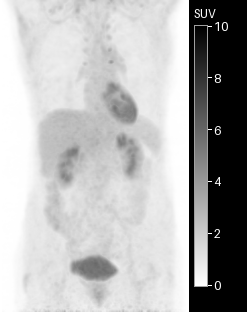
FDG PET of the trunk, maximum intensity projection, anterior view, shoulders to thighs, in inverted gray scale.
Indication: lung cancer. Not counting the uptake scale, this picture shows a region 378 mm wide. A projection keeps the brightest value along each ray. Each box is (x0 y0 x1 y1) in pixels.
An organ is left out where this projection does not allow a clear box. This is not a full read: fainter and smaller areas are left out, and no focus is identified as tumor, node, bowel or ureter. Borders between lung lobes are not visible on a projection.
Visible uptake, head to foot:
Heart: (81 70 137 125); peak SUV 5.4 in this picture
Liver: (40 108 130 182); projected value about SUV 2.5
Spleen: (119 113 159 162); projected value about SUV 1.8
Left kidney: (114 128 145 182); peak SUV 5.1 in this picture
Right kidney: (51 143 83 191); peak SUV 5.2 in this picture
There is also increased uptake at (71 256 116 281) on this projection (peak SUV 5.9 in this picture).